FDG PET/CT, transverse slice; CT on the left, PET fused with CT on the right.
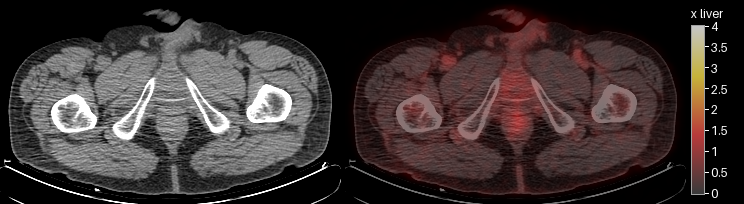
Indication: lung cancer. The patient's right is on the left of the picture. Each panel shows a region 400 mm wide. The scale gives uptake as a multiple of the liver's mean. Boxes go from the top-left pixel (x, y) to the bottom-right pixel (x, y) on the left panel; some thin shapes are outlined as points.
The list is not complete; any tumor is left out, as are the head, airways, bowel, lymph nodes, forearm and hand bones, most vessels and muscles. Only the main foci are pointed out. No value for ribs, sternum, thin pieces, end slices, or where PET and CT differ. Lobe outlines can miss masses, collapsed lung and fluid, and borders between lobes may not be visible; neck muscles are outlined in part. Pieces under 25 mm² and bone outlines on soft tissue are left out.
Pelvic level.
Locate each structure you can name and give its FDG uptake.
| Structure | Location | Uptake |
|---|---|---|
| left gluteus maximus | (193, 132) to (299, 175) | mean uptake 0.2 times the liver's |
| right gluteus maximus | (46, 139) to (155, 176) | mean uptake 0.3 times the liver's |
| left iliopsoas | (249, 75) to (261, 89) | - |
| right iliopsoas | (78, 80) to (90, 96) | - |
| left inferior pubic (ischiopubic) ramus and ischium | outline (186, 79) (228, 120) (227, 129) (219, 133) (210, 129) (187, 87) | mean uptake 0.3 times the liver's |
| right inferior pubic (ischiopubic) ramus and ischium | outline (151, 79) (154, 79) (154, 86) (135, 132) (129, 139) (118, 137) (113, 131) (114, 124) (135, 106) | mean uptake 0.3 times the liver's |
| left femur | (247, 85) to (291, 122) | mean uptake 0.3 times the liver's |
| right femur | (51, 94) to (95, 132) | mean uptake 0.4 times the liver's |